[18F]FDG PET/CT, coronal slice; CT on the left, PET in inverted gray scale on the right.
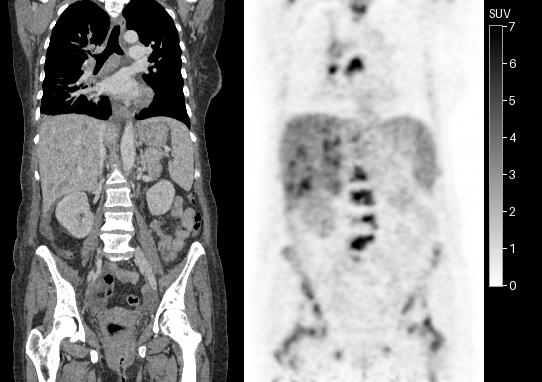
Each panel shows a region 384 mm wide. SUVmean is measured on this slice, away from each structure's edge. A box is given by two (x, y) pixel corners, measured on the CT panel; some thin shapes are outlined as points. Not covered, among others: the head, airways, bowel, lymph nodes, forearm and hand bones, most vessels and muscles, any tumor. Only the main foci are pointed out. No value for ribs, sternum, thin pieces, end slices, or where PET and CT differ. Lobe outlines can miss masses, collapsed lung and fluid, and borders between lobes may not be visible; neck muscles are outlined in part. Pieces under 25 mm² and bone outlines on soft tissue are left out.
The plane lies in the middle of the trunk.
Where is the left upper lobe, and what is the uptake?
At (122, 0)-(182, 97); SUVmean 0.4.
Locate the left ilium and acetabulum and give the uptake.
Outline (196, 241) (200, 243) (204, 252) (198, 256) (188, 273) (182, 295) (183, 309) (181, 311) (171, 310) (165, 315) (161, 315) (157, 321) (158, 330) (154, 332) (154, 319) (161, 299) (166, 290) (182, 272) (192, 243); SUVmean 2.0.
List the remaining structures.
Liver: (37, 114)-(99, 211) and (105, 126)-(116, 141); SUVmean 3.2
Portal and splenic vein: (145, 150)-(161, 155) and (165, 148)-(168, 150)
Right gluteus minimus: outline (49, 281) (52, 282) (55, 288) (56, 302) (50, 320) (40, 328) (37, 328) (47, 310); SUVmean 0.7
Left iliopsoas: outline (136, 211) (140, 214) (152, 238) (162, 273) (166, 273) (168, 269) (185, 257) (185, 266) (182, 272) (168, 287) (160, 287) (157, 275) (153, 272) (139, 246) (136, 238); SUVmean 0.9
Stomach: (136, 120)-(167, 147); SUVmean 2.3
Left kidney: (146, 179)-(174, 214); SUVmean 1.7
Right scapula: (40, 0)-(48, 2)
Left atrium: (104, 71)-(135, 97); SUVmean 1.1
Left gluteus minimus: (185, 276)-(199, 324); SUVmean 0.5
Right kidney: (55, 191)-(93, 237); SUVmean 2.1
Right femur: (26, 316)-(75, 381); SUVmean 2.0
Left gluteus medius: (194, 256)-(209, 322); SUVmean 0.6
Right upper lobe: (45, 0)-(109, 62); SUVmean 0.6
Pulmonary artery: (129, 45)-(142, 58); SUVmean 0.9
Left adrenal gland: (139, 149)-(145, 169)
Right psoas: (82, 199)-(102, 260); SUVmean 0.8
Aorta: (120, 120)-(135, 173) and (124, 30)-(137, 42); SUVmean 1.7
Inferior vena cava: (98, 122)-(105, 175)
Sacrum: (110, 258)-(120, 259)
Left ribs: (125, 0)-(128, 2) and (166, 8)-(174, 17) and (175, 23)-(180, 30) and (179, 41)-(184, 49) and (181, 56)-(185, 62) and (181, 69)-(185, 77) and (183, 86)-(187, 95) and (186, 104)-(190, 115) and (190, 133)-(195, 140) and (195, 170)-(199, 175)
Right iliopsoas: (56, 259)-(78, 283); SUVmean 1.0
Right ilium and acetabulum: outline (41, 245) (47, 248) (53, 258) (57, 272) (73, 289) (76, 312) (83, 331) (83, 341) (79, 339) (71, 340) (79, 329) (72, 325) (70, 321) (54, 317) (57, 289) (48, 265) (40, 255) (35, 253); SUVmean 2.4
Left iliac vein: outline (135, 248) (142, 251) (154, 275) (154, 280) (156, 281) (156, 288) (154, 289) (151, 287) (143, 267) (134, 257); SUVmean 1.3
Left inferior pubic (ischiopubic) ramus: (138, 346)-(145, 357)
Pancreas: (144, 152)-(161, 175); SUVmean 1.4
Right inferior pubic (ischiopubic) ramus: (90, 350)-(96, 362)
Left humerus: (185, 0)-(196, 1)
Spleen: (145, 118)-(193, 190); SUVmean 2.8
Left lower lobe: (135, 86)-(188, 127); SUVmean 0.4
Right lower lobe: (40, 60)-(110, 118); SUVmean 0.6
Left femur: (160, 309)-(200, 381); SUVmean 2.3
Right gluteus medius: (25, 256)-(47, 330); SUVmean 0.6
Vertebrae (parts of six levels): (105, 0)-(123, 11) and (108, 13)-(116, 15) and (107, 168)-(124, 182) and (105, 188)-(131, 205) and (101, 213)-(132, 229) and (100, 234)-(132, 251); SUVmean 4.2 outside the foci
Right ribs: (57, 4)-(67, 14) and (49, 21)-(54, 27) and (44, 38)-(48, 48) and (40, 56)-(44, 62) and (39, 71)-(44, 80) and (37, 90)-(42, 98) and (35, 107)-(39, 118) and (35, 135)-(37, 142) and (35, 171)-(38, 178)
A focus of increased uptake lies in the chest, near the midline, at (102, 58)-(117, 72); peak above SUV 7, the top of the scale. There is a focus of increased uptake in the spine (peak above SUV 7, the top of the scale), at (107, 236)-(128, 248). There is a focus of increased uptake in the chest, right of the midline (peak SUV 6.9 in this picture), at (85, 65)-(91, 73). Focal uptake at the edge of the spine, at (111, 168)-(120, 178): peak SUV 6.5 in this picture.
There is increased uptake at (55, 179)-(65, 192) (peak SUV 6.4 in this picture).